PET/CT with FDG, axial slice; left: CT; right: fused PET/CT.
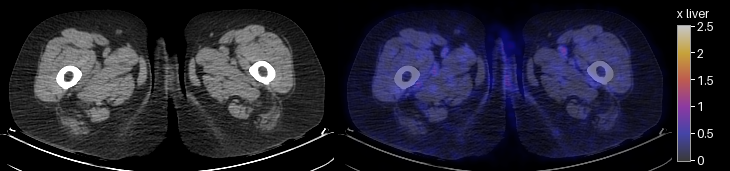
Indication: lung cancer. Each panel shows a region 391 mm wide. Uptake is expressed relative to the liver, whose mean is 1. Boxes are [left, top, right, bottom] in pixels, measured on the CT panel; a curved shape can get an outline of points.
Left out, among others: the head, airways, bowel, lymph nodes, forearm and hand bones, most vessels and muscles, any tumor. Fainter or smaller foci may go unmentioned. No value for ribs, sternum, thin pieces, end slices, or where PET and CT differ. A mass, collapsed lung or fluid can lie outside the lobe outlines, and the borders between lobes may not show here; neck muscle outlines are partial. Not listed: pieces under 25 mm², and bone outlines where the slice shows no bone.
Level of the upper thighs, below the pelvic bones.
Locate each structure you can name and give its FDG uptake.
Left femur, [249, 61, 275, 84], about 0.3 x liver. Right femur, [56, 65, 81, 88], about 0.3 x liver.